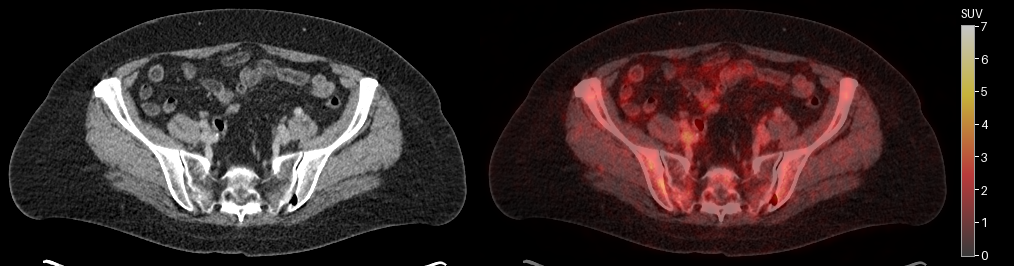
FDG PET/CT, transverse slice; CT on the left, PET fused with CT on the right.
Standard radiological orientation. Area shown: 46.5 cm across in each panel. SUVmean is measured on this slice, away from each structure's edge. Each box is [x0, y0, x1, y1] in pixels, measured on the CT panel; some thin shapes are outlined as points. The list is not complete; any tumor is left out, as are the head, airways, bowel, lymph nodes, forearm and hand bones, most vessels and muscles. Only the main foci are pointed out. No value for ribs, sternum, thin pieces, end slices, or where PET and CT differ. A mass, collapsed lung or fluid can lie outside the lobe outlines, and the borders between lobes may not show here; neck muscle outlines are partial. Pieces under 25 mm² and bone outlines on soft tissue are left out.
The slice passes through the pelvis.
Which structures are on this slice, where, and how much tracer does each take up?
| Structure | Location | Uptake |
|---|---|---|
| left iliac artery | [294, 108, 303, 114] | - |
| right iliac artery | [199, 120, 207, 128] | - |
| left iliac vein | [278, 129, 290, 144] | - |
| right iliac vein | [201, 128, 210, 141] | - |
| left paraspinal muscles | [248, 214, 272, 225] | - |
| right paraspinal muscles | [207, 211, 235, 225] | mean SUV 0.9 |
| left gluteus maximus | outline 365,175 377,177 378,184 364,193 328,205 310,218 294,219 321,192 | mean SUV 0.8 |
| right gluteus maximus | outline 108,169 163,192 190,219 165,215 146,199 111,184 104,174 | mean SUV 0.6 |
| left gluteus medius | [318, 102, 400, 187] | mean SUV 1.1 |
| right gluteus medius | [85, 106, 164, 184] | mean SUV 1.1 |
| right gluteus minimus | [105, 108, 116, 124] | - |
| left iliopsoas muscle | outline 355,89 360,94 360,105 354,121 340,136 315,148 305,147 291,136 287,123 293,115 309,115 315,123 315,133 320,134 338,118 | mean SUV 1.3 |
| right iliopsoas muscle | [125, 100, 200, 147] | mean SUV 1.2 |
| left pelvic bone | outline 364,77 374,79 377,85 363,124 327,155 309,198 297,208 288,210 290,203 293,205 298,201 296,171 304,152 326,148 355,121 361,104 359,86 | mean SUV 2.2 |
| right pelvic bone | outline 111,77 120,79 124,105 138,130 156,145 177,149 183,166 184,190 192,210 182,207 171,195 156,154 117,121 105,100 94,93 94,88 102,80 | mean SUV 2.2 |
| sacrum | [181, 152, 300, 221] | mean SUV 1.6 |